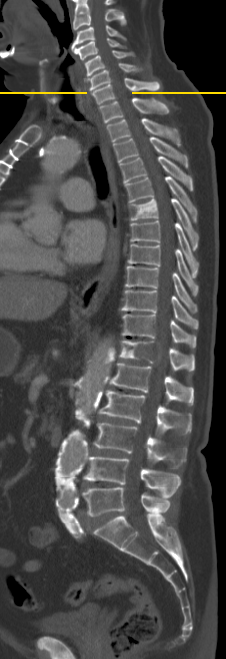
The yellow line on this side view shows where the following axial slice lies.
The line crosses the C7 vertebral body.
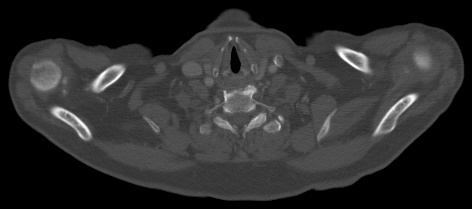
Axial CT, bone window.
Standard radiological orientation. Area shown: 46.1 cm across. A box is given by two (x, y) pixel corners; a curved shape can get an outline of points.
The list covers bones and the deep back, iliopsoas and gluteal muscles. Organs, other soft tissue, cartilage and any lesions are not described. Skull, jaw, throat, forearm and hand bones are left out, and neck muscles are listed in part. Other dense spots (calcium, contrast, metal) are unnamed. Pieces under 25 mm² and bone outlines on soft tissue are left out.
Structures:
C7 vertebra: (206, 86)-(258, 113) and (246, 114)-(265, 130) and (217, 122)-(235, 130)
Part of T1: (263, 120)-(281, 133) and (200, 123)-(211, 135) and (252, 114)-(262, 119) and (216, 117)-(225, 121)
Left clavicle: (333, 44)-(377, 76)
Right clavicle: (83, 63)-(127, 91)
Left humerus: (406, 45)-(435, 76)
Right humerus: (29, 58)-(65, 94)
Left scapula: outline (419, 84) (423, 86) (416, 92) (420, 93) (419, 96) (398, 117) (392, 129) (370, 139) (387, 110) and (319, 108)-(338, 137) and (392, 67)-(414, 76)
Right scapula: outline (53, 105) (63, 107) (77, 116) (88, 127) (93, 139) (84, 140) (73, 128) (53, 115) (50, 111) and (143, 115)-(151, 122)
Left deep back muscles (part): (248, 131)-(279, 158)
Right deep back muscles (part): (200, 133)-(231, 158)